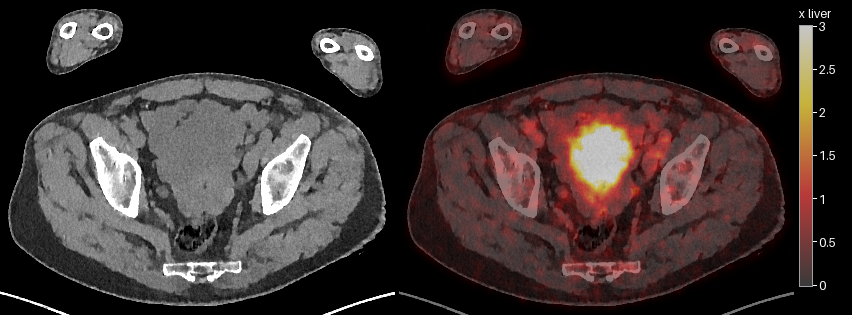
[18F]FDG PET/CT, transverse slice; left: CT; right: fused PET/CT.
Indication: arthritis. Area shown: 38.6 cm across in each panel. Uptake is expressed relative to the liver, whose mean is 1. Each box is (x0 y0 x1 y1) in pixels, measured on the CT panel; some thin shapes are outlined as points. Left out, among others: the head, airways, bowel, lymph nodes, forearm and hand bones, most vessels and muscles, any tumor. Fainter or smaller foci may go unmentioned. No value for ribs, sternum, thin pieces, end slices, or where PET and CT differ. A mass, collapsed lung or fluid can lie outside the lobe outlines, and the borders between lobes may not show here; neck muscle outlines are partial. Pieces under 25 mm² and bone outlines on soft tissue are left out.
Pelvis.
Structures:
Left external iliac artery: (258 129 271 147)
Right external iliac or femoral artery: (123 120 134 133)
Left external iliac vein: (243 145 259 176); mean uptake 0.8 times the liver's
Right external iliac or femoral vein: (131 129 145 147)
Left gluteus maximus: outline 349,206 347,216 330,241 263,278 254,281 244,278 244,269 254,255 277,235 326,212; mean uptake 0.2 times the liver's
Right gluteus maximus: outline 44,195 63,211 85,218 140,246 162,275 160,284 144,284 67,244 47,221 43,210; mean uptake 0.2 times the liver's
Left gluteus medius: (286 142 359 221); mean uptake 0.2 times the liver's
Right gluteus medius: (37 143 88 211); mean uptake 0.2 times the liver's
Left gluteus minimus: outline 323,137 331,140 324,168 300,202 289,207 308,173 312,149; mean uptake 0.2 times the liver's
Right gluteus minimus: outline 71,138 76,138 82,146 86,167 108,207 92,196 72,165 67,148; mean uptake 0.3 times the liver's
Left iliopsoas: (260 114 317 161); mean uptake 0.3 times the liver's
Right iliopsoas: (83 117 133 154); mean uptake 0.3 times the liver's
Left ilium: (261 135 310 214); mean uptake 0.4 times the liver's
Right ilium and acetabulum: (91 137 140 216); mean uptake 0.4 times the liver's
Sacrum: (163 262 240 281); mean uptake 0.5 times the liver's
There is also increased uptake at (172 124 232 190) (peak above 3 times the liver's mean, the top of the scale).